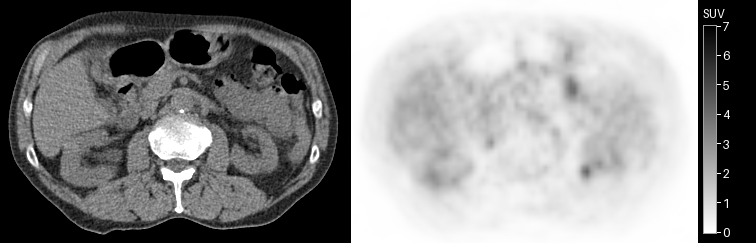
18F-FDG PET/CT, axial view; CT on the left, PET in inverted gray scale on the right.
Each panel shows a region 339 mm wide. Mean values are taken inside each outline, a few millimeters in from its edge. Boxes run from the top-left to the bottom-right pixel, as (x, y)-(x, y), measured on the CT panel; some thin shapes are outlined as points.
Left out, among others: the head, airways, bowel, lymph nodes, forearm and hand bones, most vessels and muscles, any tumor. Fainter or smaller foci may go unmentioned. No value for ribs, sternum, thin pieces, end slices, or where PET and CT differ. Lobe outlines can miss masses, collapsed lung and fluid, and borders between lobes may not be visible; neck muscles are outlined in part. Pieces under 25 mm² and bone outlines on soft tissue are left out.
Abdominal level.
The left kidney is at (232, 126)-(277, 173), SUVmean about 2.1. Right kidney (61, 130)-(114, 186): SUVmean about 1.9. Liver (33, 54)-(109, 156) and (93, 65)-(105, 79): SUVmean about 1.9. The pancreas is at (141, 68)-(177, 99), SUVmean about 1.4. The stomach is at (169, 33)-(228, 65), SUVmean about 0.8. Aorta, (170, 88)-(192, 112), SUVmean about 1.3. Inferior vena cava at (141, 100)-(157, 118). The left deep back muscles are at (184, 180)-(260, 216), SUVmean about 0.6. The right deep back muscles are at (87, 182)-(172, 218), SUVmean about 0.5. The left psoas is at (207, 128)-(228, 170), SUVmean about 0.6. The right psoas is at (127, 131)-(148, 170), SUVmean about 1.2. Vertebra, (149, 125)-(211, 159) and outline (162, 170) (176, 174) (192, 170) (191, 176) (182, 179) (180, 183) (181, 212) (176, 212) (175, 183) (171, 179) (164, 178), SUVmean about 0.8. Right ribs at (24, 100)-(31, 113) and (27, 145)-(37, 165). Left ribs at (312, 100)-(320, 116) and (310, 145)-(318, 161).